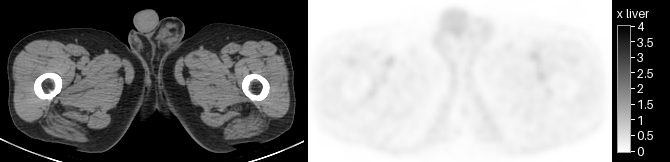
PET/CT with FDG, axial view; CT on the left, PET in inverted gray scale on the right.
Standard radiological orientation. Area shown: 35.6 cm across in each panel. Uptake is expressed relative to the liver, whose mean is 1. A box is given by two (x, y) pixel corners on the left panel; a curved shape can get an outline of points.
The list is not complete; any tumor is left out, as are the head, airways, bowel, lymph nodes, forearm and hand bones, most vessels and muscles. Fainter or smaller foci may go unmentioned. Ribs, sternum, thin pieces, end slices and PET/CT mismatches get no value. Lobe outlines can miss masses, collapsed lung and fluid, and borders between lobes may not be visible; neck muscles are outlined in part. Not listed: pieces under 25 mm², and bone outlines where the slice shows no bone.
Upper thighs.
Left gluteus maximus (228, 114)-(262, 137): mean uptake 0.2 times the liver's. Right gluteus maximus at (52, 121)-(74, 133). The left femur is at (242, 74)-(269, 100), mean uptake 0.2 times the liver's. Right femur (34, 72)-(62, 99): mean uptake 0.2 times the liver's.